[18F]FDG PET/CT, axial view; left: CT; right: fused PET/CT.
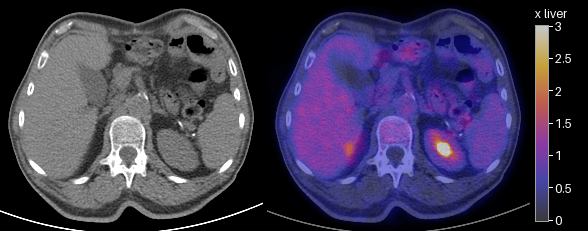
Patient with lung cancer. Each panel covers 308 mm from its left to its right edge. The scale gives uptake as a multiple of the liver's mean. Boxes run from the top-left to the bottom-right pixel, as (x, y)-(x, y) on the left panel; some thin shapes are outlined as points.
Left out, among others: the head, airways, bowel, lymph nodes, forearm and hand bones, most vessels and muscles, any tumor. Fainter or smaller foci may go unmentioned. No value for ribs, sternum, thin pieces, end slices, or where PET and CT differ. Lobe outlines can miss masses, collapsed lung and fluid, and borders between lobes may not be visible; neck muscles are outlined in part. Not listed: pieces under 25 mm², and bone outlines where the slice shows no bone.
The slice passes through the abdomen.
| Structure | Location | Uptake |
|---|---|---|
| left adrenal gland | (154, 106)-(167, 115) | - |
| right adrenal gland | (99, 111)-(108, 118) | - |
| gallbladder | (78, 65)-(102, 92) | mean uptake 0.3 times the liver's |
| left kidney | (156, 129)-(196, 170) | mean uptake 2.1 times the liver's |
| liver | (25, 34)-(112, 178) | here 1.0 times the whole liver's mean |
| pancreas | (113, 65)-(136, 90) | - |
| spleen | (197, 93)-(237, 168) | mean uptake 0.8 times the liver's |
| aorta | (127, 94)-(149, 115) | mean uptake 0.8 times the liver's |
| inferior vena cava | (104, 99)-(117, 110) | - |
| portal and splenic vein | (124, 71)-(130, 81) | - |
| left deep back muscles | (134, 171)-(193, 202) | mean uptake 0.3 times the liver's |
| right deep back muscles | (66, 173)-(122, 204) | mean uptake 0.3 times the liver's |
| right psoas | (104, 144)-(106, 150) | - |
| vertebrae (parts of two levels) | (100, 116)-(146, 175) and (116, 165)-(139, 186) | mean uptake 0.9 times the liver's |
| right ribs | (38, 52)-(47, 68) and (27, 83)-(33, 94) and (19, 111)-(22, 126) and (29, 160)-(44, 174) and (74, 177)-(88, 183) | - |
| left ribs | (229, 60)-(236, 75) and (234, 89)-(239, 99) and (240, 114)-(243, 127) and (220, 160)-(231, 171) and (169, 176)-(186, 182) | - |
Increased uptake in or close to the left kidney lies at (169, 141)-(184, 156); peak over 3 x liver, where the scale ends.